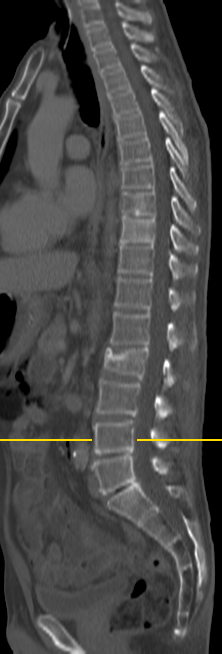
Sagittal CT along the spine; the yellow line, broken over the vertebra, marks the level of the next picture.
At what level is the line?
The slice is at L4.
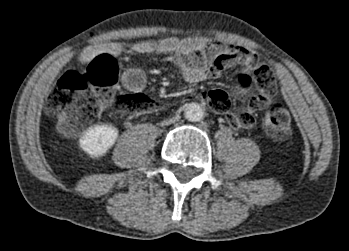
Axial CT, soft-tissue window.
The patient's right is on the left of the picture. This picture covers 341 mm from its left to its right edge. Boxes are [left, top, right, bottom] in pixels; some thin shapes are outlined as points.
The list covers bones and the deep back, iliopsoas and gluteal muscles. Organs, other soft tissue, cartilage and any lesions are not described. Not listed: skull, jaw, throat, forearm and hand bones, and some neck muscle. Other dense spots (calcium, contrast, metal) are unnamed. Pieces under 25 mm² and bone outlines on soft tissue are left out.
Labeled structures:
- L4 vertebra: [161, 126, 220, 219]
- Left deep back muscles: [186, 190, 246, 231]
- Right deep back muscles: [110, 180, 171, 229]
- Left psoas: [216, 129, 257, 177]
- Right psoas: [112, 124, 157, 165]